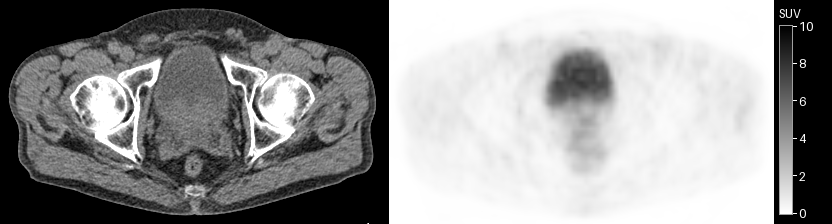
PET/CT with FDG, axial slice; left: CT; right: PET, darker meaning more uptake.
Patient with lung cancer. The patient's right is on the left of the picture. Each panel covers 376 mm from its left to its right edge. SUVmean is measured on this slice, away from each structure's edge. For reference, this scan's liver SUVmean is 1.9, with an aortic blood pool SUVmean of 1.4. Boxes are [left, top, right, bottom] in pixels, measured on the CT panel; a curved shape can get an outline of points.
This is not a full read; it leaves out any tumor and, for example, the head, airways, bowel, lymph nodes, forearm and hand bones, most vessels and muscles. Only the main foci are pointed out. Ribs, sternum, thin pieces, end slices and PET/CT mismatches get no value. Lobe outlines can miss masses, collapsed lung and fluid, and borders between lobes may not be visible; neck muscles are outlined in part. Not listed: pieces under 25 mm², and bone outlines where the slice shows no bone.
The slice passes through the pelvis.
On this slice:
Urinary bladder: [155, 45, 227, 130]; peak SUV 7.9 in this picture
Left femoral artery: [265, 39, 281, 53]
Right femoral artery: [109, 43, 119, 53]
Left femoral vein: [251, 45, 265, 61]
Right femoral vein: [120, 46, 134, 61]
Left gluteus maximus: outline 348,139 356,140 359,155 344,169 292,179 233,201 218,199 217,191 228,183 275,163 324,150; SUVmean about 0.4
Right gluteus maximus: outline 35,139 160,183 170,191 171,199 157,202 90,179 41,170 29,153; SUVmean about 0.4
Left gluteus medius: [328, 130, 345, 141]
Right gluteus medius: [15, 82, 51, 136]; SUVmean about 0.8
Left gluteus minimus: [320, 91, 333, 119]
Right gluteus minimus: [44, 100, 63, 127]
Left iliopsoas: [272, 48, 310, 70]; SUVmean about 0.8
Right iliopsoas: [75, 50, 111, 69]; SUVmean about 0.7
Left hip bone around the acetabulum: outline 221,56 264,70 267,74 265,81 268,81 257,85 254,90 254,110 260,117 263,116 260,111 268,119 288,123 293,128 288,138 253,161 248,155 251,122 245,93 239,85 229,81; SUVmean about 0.5
Right hip bone around the acetabulum: outline 157,59 160,59 160,67 156,81 139,97 136,127 139,156 134,161 95,138 95,128 107,127 119,120 125,113 126,102 127,110 122,118 128,116 131,94 115,82 118,74; SUVmean about 0.7
Coccyx or lowest sacrum: [185, 185, 204, 195]
Left femur: [258, 73, 314, 127]; SUVmean about 0.4
Right femur: [70, 75, 126, 131]; SUVmean about 0.4
Increased uptake in or close to the urinary bladder lies at [158, 51, 222, 106]; peak SUV 7.9 in this picture.